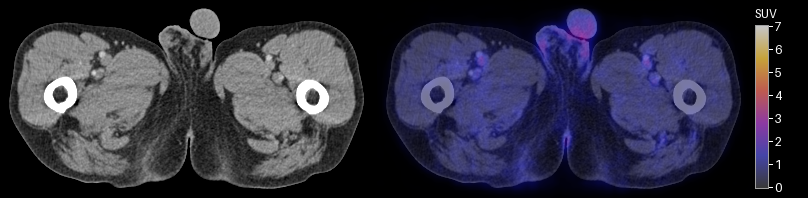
FDG PET/CT, axial view; left: CT; right: fused PET/CT.
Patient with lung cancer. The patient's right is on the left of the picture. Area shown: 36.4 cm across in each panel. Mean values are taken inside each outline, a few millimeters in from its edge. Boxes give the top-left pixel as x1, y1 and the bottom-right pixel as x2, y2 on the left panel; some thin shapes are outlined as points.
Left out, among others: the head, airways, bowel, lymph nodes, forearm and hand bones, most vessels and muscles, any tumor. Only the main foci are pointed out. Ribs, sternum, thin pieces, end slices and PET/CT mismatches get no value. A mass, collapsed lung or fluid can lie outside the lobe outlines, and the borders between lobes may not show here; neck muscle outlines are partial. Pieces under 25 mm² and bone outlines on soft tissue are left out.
Level of the upper thighs, below the pelvic bones.
| Structure | Location | Uptake |
|---|---|---|
| left gluteus maximus | x1=264 y1=136 x2=318 y2=172 | mean SUV 0.8 |
| right gluteus maximus | x1=59 y1=135 x2=123 y2=172 | mean SUV 0.7 |
| left femur | x1=296 y1=80 x2=328 y2=114 | mean SUV 0.6 |
| right femur | x1=44 y1=77 x2=76 y2=112 | mean SUV 0.6 |